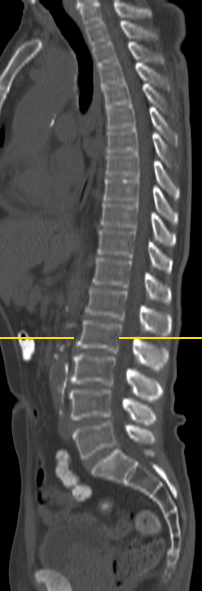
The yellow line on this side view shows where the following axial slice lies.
Level: L2.
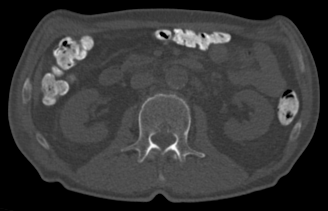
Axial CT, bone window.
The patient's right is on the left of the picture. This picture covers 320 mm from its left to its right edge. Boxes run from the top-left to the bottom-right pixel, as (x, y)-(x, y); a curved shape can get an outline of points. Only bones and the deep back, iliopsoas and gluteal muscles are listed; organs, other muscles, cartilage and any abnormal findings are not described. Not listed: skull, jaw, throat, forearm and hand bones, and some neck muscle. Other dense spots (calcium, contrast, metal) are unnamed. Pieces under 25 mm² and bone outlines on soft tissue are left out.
The L2 vertebra is at (121, 93)-(204, 161). Left 11th rib: (290, 120)-(300, 138). The right 10th rib is at (22, 84)-(30, 99). Right 11th rib: (36, 133)-(47, 147). The left deep back muscles are at (168, 157)-(241, 190). Right deep back muscles: (84, 154)-(157, 189). Left psoas: (194, 107)-(209, 146). The right psoas is at (118, 108)-(132, 143).